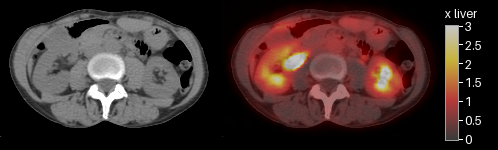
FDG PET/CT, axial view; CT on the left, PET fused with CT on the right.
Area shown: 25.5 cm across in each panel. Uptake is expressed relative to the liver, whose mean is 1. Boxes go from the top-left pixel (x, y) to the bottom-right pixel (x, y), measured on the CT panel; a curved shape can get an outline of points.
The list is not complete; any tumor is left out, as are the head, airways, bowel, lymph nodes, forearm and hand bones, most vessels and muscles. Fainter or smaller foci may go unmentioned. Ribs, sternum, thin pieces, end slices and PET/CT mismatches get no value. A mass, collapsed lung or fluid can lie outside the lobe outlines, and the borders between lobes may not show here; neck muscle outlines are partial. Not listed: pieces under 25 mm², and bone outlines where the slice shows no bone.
Abdomen.
| Structure | Location | Uptake |
|---|---|---|
| left kidney | (144, 56) to (179, 96) | about 1.5 x liver |
| right kidney | (33, 39) to (67, 91) | about 1.4 x liver |
| stomach with its contents | (146, 29) to (158, 39) | - |
| aorta | (106, 42) to (118, 50) | - |
| IVC | (84, 46) to (97, 55) | - |
| left paraspinal muscles | (112, 96) to (154, 123) | about 0.3 x liver |
| right paraspinal muscles | (54, 97) to (100, 124) | about 0.3 x liver |
| left psoas muscle | (125, 57) to (143, 87) | about 0.2 x liver |
| right psoas muscle | (69, 61) to (86, 88) | about 0.4 x liver |
| vertebrae (parts of two levels) | (103, 62) to (123, 79) and (87, 85) to (97, 95) and (115, 85) to (127, 96) and outline (96, 91) (105, 98) (114, 91) (121, 96) (114, 98) (110, 102) (105, 118) (100, 99) (92, 96) | - |
On PET there is increased uptake at (153, 66) to (169, 90), in or next to the left kidney (peak above the display maximum of 3 x liver). Increased uptake in or close to the right kidney lies at (48, 75) to (60, 84) and (61, 53) to (84, 69); brightest of these: peak above the display maximum of 3 x liver.